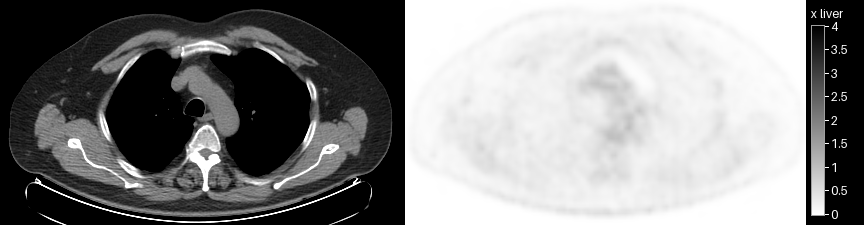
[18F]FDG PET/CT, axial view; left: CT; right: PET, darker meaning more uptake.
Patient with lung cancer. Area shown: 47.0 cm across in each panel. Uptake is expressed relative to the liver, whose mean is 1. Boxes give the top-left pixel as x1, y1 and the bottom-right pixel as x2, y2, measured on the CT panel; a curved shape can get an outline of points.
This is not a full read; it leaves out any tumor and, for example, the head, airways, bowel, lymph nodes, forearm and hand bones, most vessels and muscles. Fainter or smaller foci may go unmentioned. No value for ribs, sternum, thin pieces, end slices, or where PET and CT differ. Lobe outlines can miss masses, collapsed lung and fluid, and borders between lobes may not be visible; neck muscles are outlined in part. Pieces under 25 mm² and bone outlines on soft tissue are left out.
The slice passes through the chest.
Structures:
Left lower lobe: x1=226 y1=135 x2=292 y2=175; mean uptake 0.3 times the liver's
Left upper lobe: x1=212 y1=50 x2=309 y2=150; mean uptake 0.2 times the liver's
Right upper lobe: x1=107 y1=51 x2=192 y2=172; mean uptake 0.3 times the liver's
Aorta: x1=189 y1=73 x2=238 y2=136; mean uptake 0.7 times the liver's
Left deep back muscles: x1=210 y1=166 x2=231 y2=188; mean uptake 0.5 times the liver's
Right deep back muscles: x1=175 y1=166 x2=201 y2=189; mean uptake 0.5 times the liver's
Left scapula: outline 328,144 335,144 337,148 330,153 324,153 317,164 307,171 286,180 276,188 274,187 276,183 283,179 296,175 315,164 323,147
Right scapula: outline 72,138 80,141 84,154 91,162 111,170 129,182 137,182 140,185 126,187 124,182 109,170 92,165 86,160 79,148 69,146 68,141
Sternum: x1=181 y1=40 x2=227 y2=55
Vertebra: x1=190 y1=125 x2=219 y2=152 and outline 195,156 199,156 205,161 216,156 219,159 218,162 210,166 206,173 206,190 203,189 204,178 202,171 191,160; mean uptake 0.8 times the liver's
Right ribs: x1=118 y1=55 x2=138 y2=80 and x1=100 y1=115 x2=109 y2=140 and x1=119 y1=160 x2=141 y2=177
Left ribs: x1=261 y1=47 x2=282 y2=61 and x1=307 y1=80 x2=315 y2=99 and x1=303 y1=121 x2=315 y2=149 and x1=252 y1=180 x2=268 y2=184